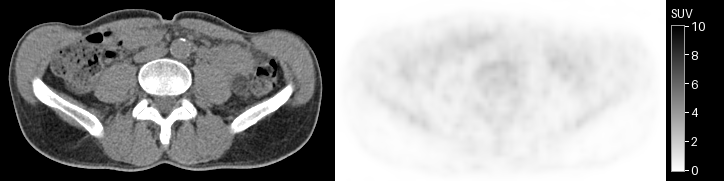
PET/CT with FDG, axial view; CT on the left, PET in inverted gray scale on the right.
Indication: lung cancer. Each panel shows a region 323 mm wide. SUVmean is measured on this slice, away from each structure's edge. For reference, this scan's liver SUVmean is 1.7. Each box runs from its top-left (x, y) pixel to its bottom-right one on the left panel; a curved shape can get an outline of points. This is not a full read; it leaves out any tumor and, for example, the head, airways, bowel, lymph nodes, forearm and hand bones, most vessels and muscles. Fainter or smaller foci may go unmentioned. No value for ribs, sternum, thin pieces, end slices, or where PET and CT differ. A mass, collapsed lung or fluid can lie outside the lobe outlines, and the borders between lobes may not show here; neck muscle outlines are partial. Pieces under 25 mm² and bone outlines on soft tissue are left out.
Lower abdomen, at the iliac crests.
Aorta (169, 39) to (190, 58): SUVmean 1.2, below the liver. Left deep back muscles (172, 119) to (227, 161): SUVmean 0.5. The right deep back muscles are at (106, 117) to (158, 162), SUVmean 0.6. The right gluteus medius is at (54, 109) to (79, 127). Left psoas (196, 62) to (228, 101): SUVmean 0.8. Right psoas, (94, 62) to (136, 101), SUVmean 0.8. The left ilium is at outline (289, 83) (292, 83) (293, 90) (287, 101) (241, 131) (231, 133) (229, 126) (234, 119) (272, 99), SUVmean 1.1. Right ilium, outline (34, 77) (66, 102) (95, 116) (101, 123) (102, 136) (97, 138) (61, 108) (37, 98) (32, 90), SUVmean 1.1. Vertebrae (parts of two levels), (139, 59) to (191, 95) and (132, 99) to (147, 116) and (182, 99) to (196, 116) and outline (146, 108) (155, 109) (162, 119) (167, 119) (172, 111) (182, 108) (190, 114) (190, 118) (172, 122) (168, 141) (162, 142) (162, 125) (159, 122) (150, 118) (137, 118), SUVmean 1.7.